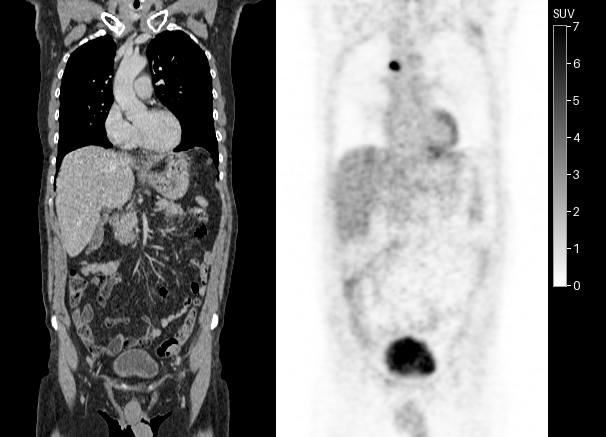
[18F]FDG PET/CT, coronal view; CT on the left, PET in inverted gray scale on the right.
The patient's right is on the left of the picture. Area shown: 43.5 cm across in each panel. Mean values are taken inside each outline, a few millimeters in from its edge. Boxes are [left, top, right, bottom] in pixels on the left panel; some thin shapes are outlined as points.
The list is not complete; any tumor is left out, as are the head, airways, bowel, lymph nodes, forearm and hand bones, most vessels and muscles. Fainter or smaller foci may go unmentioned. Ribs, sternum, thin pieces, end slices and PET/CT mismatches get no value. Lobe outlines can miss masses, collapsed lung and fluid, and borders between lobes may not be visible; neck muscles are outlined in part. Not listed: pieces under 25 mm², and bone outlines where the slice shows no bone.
The plane lies in the middle of the trunk.
Outlined structures:
- Bladder: [113, 353, 156, 376]; peak above the display maximum of SUV 7
- Gallbladder: [90, 216, 107, 248]
- Liver: [55, 158, 136, 256] and [153, 158, 158, 162]; mean SUV 2.3
- Lower lobe of the left lung: [180, 107, 218, 166]; mean SUV 0.3
- Lower lobe of the right lung: [55, 96, 109, 168]; mean SUV 0.2
- Middle lobe of the right lung: [73, 94, 111, 127]; mean SUV 0.6
- Upper lobe of the left lung: [146, 32, 211, 121]; mean SUV 0.4
- Upper lobe of the right lung: [59, 36, 114, 98]; mean SUV 0.4
- Pancreas: [113, 212, 136, 243] and [157, 197, 182, 215]; mean SUV 1.4
- Stomach with its contents: [146, 154, 189, 200]; mean SUV 1.7
- Left lobe of the thyroid: [136, 11, 139, 20]
- Right lobe of the thyroid: [130, 11, 135, 20]
- Heart muscle: outline 156,107 172,111 180,120 183,129 181,142 171,151 165,151 164,153 150,151 143,147 139,142 135,128 135,126 138,126 142,129 149,143 156,146 172,144 179,132 176,124 165,113 148,112 149,109 155,109; mean SUV 2.6
- Right atrium: [103, 103, 133, 145]; mean SUV 1.8
- Left ventricle: [136, 111, 178, 145]; mean SUV 2.0
- Right ventricle: [126, 128, 140, 147]
- Aorta: [113, 56, 145, 121]; mean SUV 1.8 away from the focus
- Portal or splenic vein: [152, 206, 161, 211]
- Pulmonary artery: [134, 77, 151, 98]; mean SUV 1.9
- Left iliopsoas muscle: [191, 328, 206, 367]; mean SUV 0.8
- Right iliopsoas muscle: [65, 341, 76, 367]
- Left iliac bone: [210, 313, 217, 327]
- Right iliac bone: [52, 317, 56, 329]
- Left clavicle: [148, 11, 167, 31]; mean SUV 0.9
- Right clavicle: [101, 13, 123, 35]; mean SUV 0.9
- Right ribs: [90, 30, 105, 38] and [80, 39, 86, 44] and [63, 54, 69, 61] and [59, 69, 62, 78] and [55, 88, 59, 97] and [54, 111, 58, 119] and [54, 133, 58, 143] and [52, 158, 54, 164] and [51, 176, 53, 181]
- Left ribs: [167, 24, 180, 29] and [190, 36, 196, 42] and [205, 51, 209, 59] and [210, 69, 214, 78] and [212, 90, 216, 98] and [213, 111, 217, 119] and [216, 131, 220, 142] and [219, 154, 222, 162] and [220, 173, 222, 177]
Increased uptake in or close to the bladder lies at [110, 338, 158, 374]; peak above the display maximum of SUV 7.
There is a focus of increased uptake at the edge of the aorta (peak above the display maximum of SUV 7), at [112, 60, 123, 70].